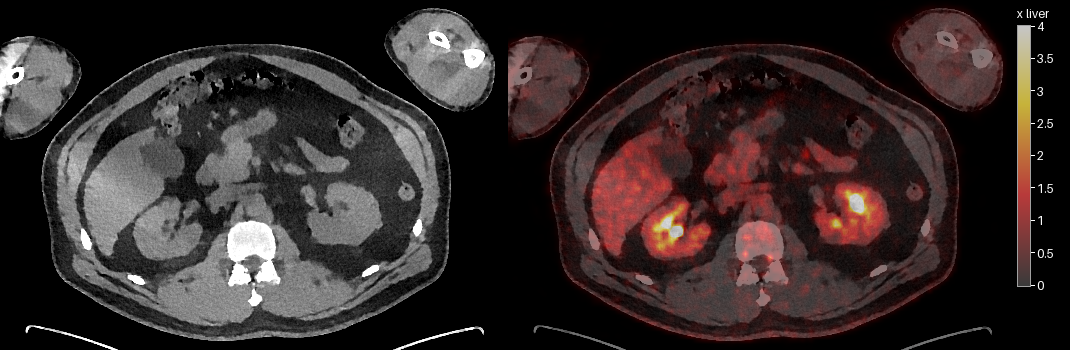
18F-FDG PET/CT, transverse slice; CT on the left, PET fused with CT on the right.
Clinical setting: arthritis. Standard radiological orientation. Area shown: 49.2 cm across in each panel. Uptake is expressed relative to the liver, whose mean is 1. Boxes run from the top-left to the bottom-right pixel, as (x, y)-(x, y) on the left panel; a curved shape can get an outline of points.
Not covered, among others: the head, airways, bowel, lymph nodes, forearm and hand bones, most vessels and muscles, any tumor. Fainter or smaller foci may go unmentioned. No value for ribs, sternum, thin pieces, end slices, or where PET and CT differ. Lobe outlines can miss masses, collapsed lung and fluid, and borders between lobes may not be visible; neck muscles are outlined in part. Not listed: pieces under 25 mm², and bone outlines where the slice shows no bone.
The slice passes through the abdomen.
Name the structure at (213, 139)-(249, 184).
Pancreas, mean uptake 0.8 times the liver's.
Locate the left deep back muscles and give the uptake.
At (264, 271)-(347, 314); mean uptake 0.2 times the liver's.
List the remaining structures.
Aorta: (244, 193)-(266, 216); mean uptake 0.8 times the liver's
Left psoas: (275, 228)-(296, 258); mean uptake 0.4 times the liver's
Gallbladder: (141, 138)-(182, 176); mean uptake 0.3 times the liver's
Right ribs: (81, 229)-(91, 248) and (127, 275)-(143, 284)
Right psoas: (209, 235)-(223, 261); mean uptake 0.1 times the liver's
Left kidney: (310, 184)-(381, 246); mean uptake 1.9 times the liver's
Left ribs: (414, 220)-(420, 234) and (361, 265)-(377, 276)
Vertebrae (parts of two levels): (229, 220)-(280, 285) and (258, 271)-(269, 279) and (239, 273)-(248, 282) and (252, 296)-(261, 302); mean uptake 0.8 times the liver's
Stomach: (227, 113)-(272, 140)
Right deep back muscles: (160, 277)-(248, 321); mean uptake 0.2 times the liver's
Right kidney: (132, 197)-(200, 258); mean uptake 1.8 times the liver's
Liver: (84, 130)-(162, 255); here 1.0 times the whole liver's mean
Inferior vena cava: (213, 187)-(235, 201)
On PET there is increased uptake at (323, 218)-(333, 227) and (337, 190)-(365, 220), in or next to the left kidney (highest among them: peak over 4 x liver, where the scale ends). On PET there is increased uptake at (144, 205)-(175, 249), in or next to the right kidney (peak over 4 x liver, where the scale ends).